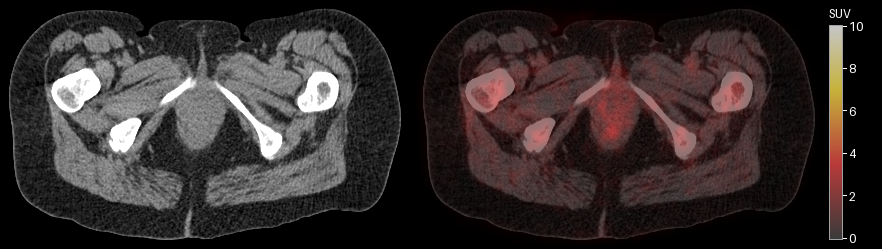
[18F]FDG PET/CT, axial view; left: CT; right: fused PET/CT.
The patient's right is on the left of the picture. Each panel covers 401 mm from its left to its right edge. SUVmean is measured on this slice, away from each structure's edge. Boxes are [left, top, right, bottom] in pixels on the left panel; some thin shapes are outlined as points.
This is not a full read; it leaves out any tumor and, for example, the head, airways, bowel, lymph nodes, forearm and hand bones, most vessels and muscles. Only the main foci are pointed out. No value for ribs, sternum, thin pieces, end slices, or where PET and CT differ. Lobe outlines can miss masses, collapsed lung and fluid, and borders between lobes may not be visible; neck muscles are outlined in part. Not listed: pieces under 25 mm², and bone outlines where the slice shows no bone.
Pelvic level.
On this slice:
Left gluteus maximus: [212, 124, 343, 203]; SUVmean about 0.6
Right gluteus maximus: [52, 116, 176, 206]; SUVmean about 0.7
Right iliopsoas: [97, 61, 111, 75]
Left inferior pubic (ischiopubic) ramus and ischium: outline 212,83 233,93 255,120 279,133 280,146 271,159 261,152 260,138 254,127; SUVmean about 1.5
Right ischium: [109, 118, 140, 151]; SUVmean about 1.7
Right pubic bone: [161, 78, 194, 105]
Left femur: [298, 72, 338, 111]; SUVmean about 1.7
Right femur: [51, 69, 100, 112]; SUVmean about 1.7